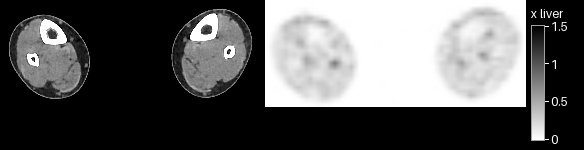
PET/CT with FDG, transverse slice; left: CT; right: PET, darker meaning more uptake.
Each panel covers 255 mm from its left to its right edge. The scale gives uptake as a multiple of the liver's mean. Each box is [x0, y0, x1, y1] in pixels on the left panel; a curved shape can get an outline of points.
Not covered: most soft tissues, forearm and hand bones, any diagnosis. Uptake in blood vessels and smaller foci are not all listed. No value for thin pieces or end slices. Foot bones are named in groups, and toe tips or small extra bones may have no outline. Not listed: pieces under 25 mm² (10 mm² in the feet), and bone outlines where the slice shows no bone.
Lower legs.
[{"structure": "left fibula", "location": "[224, 45, 234, 58]"}, {"structure": "right fibula", "location": "[26, 53, 38, 66]"}, {"structure": "left tibia", "location": "[191, 13, 219, 41]", "uptake": "mean uptake 0.1 times the liver's"}, {"structure": "right tibia", "location": "[40, 19, 65, 44]", "uptake": "mean uptake 0.1 times the liver's"}]